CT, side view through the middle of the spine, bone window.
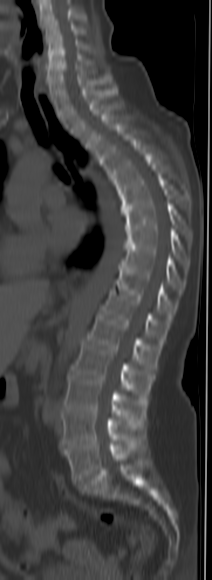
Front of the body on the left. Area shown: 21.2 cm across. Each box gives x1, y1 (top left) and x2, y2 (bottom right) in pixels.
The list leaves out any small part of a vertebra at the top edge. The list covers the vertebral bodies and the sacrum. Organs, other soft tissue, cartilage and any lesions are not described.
Vertebral levels from the top down:
- C2: x1=40 y1=0 x2=54 y2=24 (cut by the top edge)
- C3: x1=45 y1=24 x2=58 y2=39
- C4: x1=48 y1=39 x2=62 y2=50
- C5: x1=49 y1=50 x2=63 y2=64
- C6: x1=47 y1=65 x2=63 y2=79
- C7: x1=49 y1=80 x2=65 y2=94
- T1: x1=55 y1=98 x2=69 y2=111
- T2: x1=64 y1=114 x2=80 y2=130
- T3: x1=80 y1=129 x2=95 y2=144
- T4: x1=94 y1=139 x2=109 y2=159
- T5: x1=103 y1=150 x2=125 y2=174
- T6: x1=114 y1=168 x2=138 y2=189
- T7: x1=121 y1=185 x2=150 y2=205
- T8: x1=126 y1=210 x2=156 y2=225
- T9: x1=130 y1=230 x2=157 y2=249
- T10: x1=123 y1=253 x2=154 y2=271
- T11: x1=118 y1=270 x2=148 y2=294
- T12: x1=103 y1=294 x2=135 y2=320
- L1: x1=90 y1=318 x2=123 y2=345
- L2: x1=75 y1=348 x2=108 y2=374
- L3: x1=66 y1=380 x2=101 y2=409
- L4: x1=63 y1=415 x2=95 y2=444
- L5: x1=68 y1=445 x2=100 y2=476
- Sacrum and coccyx: x1=83 y1=465 x2=177 y2=564